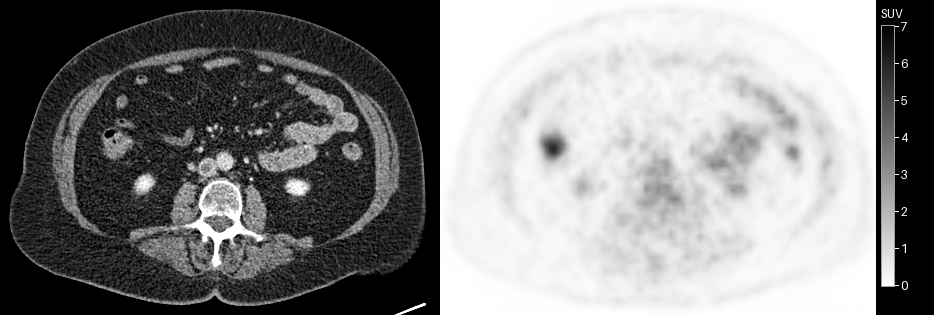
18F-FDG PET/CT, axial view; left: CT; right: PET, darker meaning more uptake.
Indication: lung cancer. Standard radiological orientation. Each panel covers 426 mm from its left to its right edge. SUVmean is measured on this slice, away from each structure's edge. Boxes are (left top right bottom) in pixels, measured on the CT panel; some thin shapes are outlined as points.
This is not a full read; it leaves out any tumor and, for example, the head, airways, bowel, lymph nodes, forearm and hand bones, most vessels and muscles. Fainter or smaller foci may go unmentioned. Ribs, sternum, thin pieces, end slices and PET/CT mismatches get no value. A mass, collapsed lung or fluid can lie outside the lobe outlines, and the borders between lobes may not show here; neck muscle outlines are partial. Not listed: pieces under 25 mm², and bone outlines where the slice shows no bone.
Abdomen.
Left kidney: (286 180 309 196). The right kidney is at (135 174 154 194). Aorta (216 152 232 169): SUVmean 2.2. Inferior vena cava (198 158 215 176): SUVmean 1.8. Left deep back muscles, (224 240 288 277), SUVmean 0.9. Right deep back muscles (142 234 209 273): SUVmean 0.9. Left psoas (246 187 265 228): SUVmean 1.3. Right psoas (172 184 194 219): SUVmean 1.0. Vertebra outline 213,181 228,181 237,187 242,201 238,223 262,237 258,239 252,234 236,233 221,240 217,265 212,260 215,254 212,237 201,233 197,226 186,226 202,220 216,234 222,234 235,225 235,220 226,214 203,216 199,197 204,187: SUVmean 2.3.
There is increased uptake outside the named organs at (106 142 118 154) (peak SUV 6.0 in this picture).